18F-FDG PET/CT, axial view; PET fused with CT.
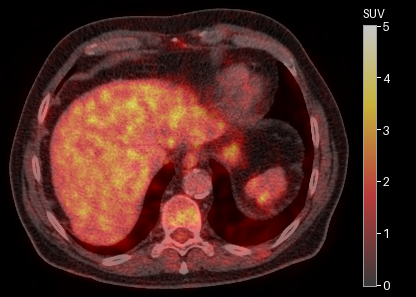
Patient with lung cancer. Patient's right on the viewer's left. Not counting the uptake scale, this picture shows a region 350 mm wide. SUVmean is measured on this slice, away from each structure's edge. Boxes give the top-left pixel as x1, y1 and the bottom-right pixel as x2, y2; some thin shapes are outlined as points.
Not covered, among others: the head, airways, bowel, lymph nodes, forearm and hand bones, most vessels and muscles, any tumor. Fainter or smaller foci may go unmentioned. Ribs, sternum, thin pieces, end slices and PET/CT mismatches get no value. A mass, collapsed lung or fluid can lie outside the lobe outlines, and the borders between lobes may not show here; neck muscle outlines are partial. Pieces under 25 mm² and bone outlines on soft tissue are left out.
Level of the lung bases and upper abdomen.
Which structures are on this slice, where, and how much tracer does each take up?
Liver, x1=50 y1=80 x2=217 y2=244, SUVmean 2.2. Left lower lobe, outline 290,97 302,97 311,134 311,168 302,208 283,230 266,241 249,245 227,241 216,233 209,221 209,212 215,202 210,158 228,172 235,205 247,217 260,220 283,211 298,196 303,184 306,145 300,132 289,122 266,115 275,101, SUVmean 0.6, well below the liver. Right lower lobe, outline 169,163 172,174 158,200 157,219 137,244 120,253 107,254 89,250 76,241 111,246 123,240 138,222 150,183, SUVmean 0.9, below the liver. Left upper lobe at x1=275 y1=63 x2=302 y2=100. Spleen, x1=246 y1=168 x2=285 y2=202, SUVmean 1.6, below the liver. Stomach at x1=224 y1=149 x2=237 y2=164. The myocardium is at x1=221 y1=75 x2=263 y2=124, SUVmean 1.1, below the liver. The right ventricle is at x1=216 y1=65 x2=246 y2=91, SUVmean 0.9, below the liver. Aorta, x1=183 y1=169 x2=212 y2=197, SUVmean 1.3, below the liver. Inferior vena cava, x1=144 y1=146 x2=166 y2=170, SUVmean 1.7, below the liver. Left deep back muscles, x1=189 y1=251 x2=238 y2=271, SUVmean 0.9. Right deep back muscles, x1=127 y1=251 x2=178 y2=271, SUVmean 0.8. Vertebrae (parts of two levels) x1=152 y1=195 x2=212 y2=256 and x1=179 y1=262 x2=186 y2=273: SUVmean 2.2. Right ribs: x1=38 y1=97 x2=48 y2=122 and x1=33 y1=157 x2=40 y2=180 and x1=47 y1=214 x2=68 y2=239 and x1=104 y1=254 x2=131 y2=264. Left ribs: x1=286 y1=58 x2=295 y2=76 and x1=310 y1=118 x2=317 y2=147 and x1=309 y1=169 x2=317 y2=194 and x1=272 y1=220 x2=297 y2=247 and x1=224 y1=245 x2=250 y2=254.